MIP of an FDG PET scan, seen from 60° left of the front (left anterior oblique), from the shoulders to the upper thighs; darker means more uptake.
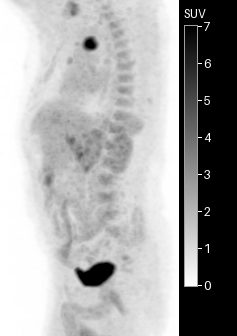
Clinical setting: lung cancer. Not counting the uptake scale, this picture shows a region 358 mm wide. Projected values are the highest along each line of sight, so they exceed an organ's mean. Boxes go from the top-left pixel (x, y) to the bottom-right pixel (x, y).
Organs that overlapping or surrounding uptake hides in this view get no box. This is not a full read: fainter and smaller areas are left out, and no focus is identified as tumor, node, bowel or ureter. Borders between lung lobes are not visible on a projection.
[{"structure": "heart", "location": "(54, 59) to (109, 104)", "uptake": "peak SUV 2.4 in this picture"}, {"structure": "liver", "location": "(27, 97) to (106, 189)", "uptake": "projected value about SUV 2.0"}, {"structure": "right kidney", "location": "(75, 128) to (107, 179)", "uptake": "peak SUV 3.9 in this picture"}, {"structure": "left kidney", "location": "(103, 130) to (135, 177)", "uptake": "peak SUV 3.5 in this picture"}, {"structure": "urinary bladder", "location": "(72, 259) to (118, 288)", "uptake": "peak above SUV 7, the top of the scale"}]
A focus of increased uptake lies in the right lung field, in or next to the right upper lobe, at (81, 35) to (99, 52); peak above SUV 7, the top of the scale. Focal uptake in the lower neck or upper chest, right of the midline, at (67, 1) to (79, 17): peak SUV 4.1 in this picture.